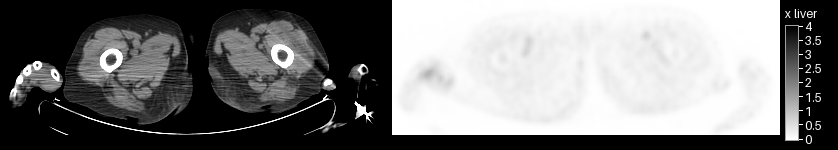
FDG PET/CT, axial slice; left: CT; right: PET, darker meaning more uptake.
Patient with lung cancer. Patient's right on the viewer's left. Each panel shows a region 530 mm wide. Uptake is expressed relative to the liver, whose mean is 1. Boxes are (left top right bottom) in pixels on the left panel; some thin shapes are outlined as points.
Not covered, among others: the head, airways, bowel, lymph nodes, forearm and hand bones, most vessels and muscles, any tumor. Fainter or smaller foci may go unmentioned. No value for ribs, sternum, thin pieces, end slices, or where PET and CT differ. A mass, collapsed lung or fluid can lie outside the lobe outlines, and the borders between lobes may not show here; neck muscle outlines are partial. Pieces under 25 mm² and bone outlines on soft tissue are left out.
Level of the upper thighs, below the pelvic bones.
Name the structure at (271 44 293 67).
Left femur, about 0.2 x liver.
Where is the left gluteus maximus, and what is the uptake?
At (262 78 293 100); about 0.2 x liver.
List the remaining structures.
Right femur: (100 48 122 72); about 0.3 x liver
Right gluteus maximus: (109 86 141 109); about 0.2 x liver